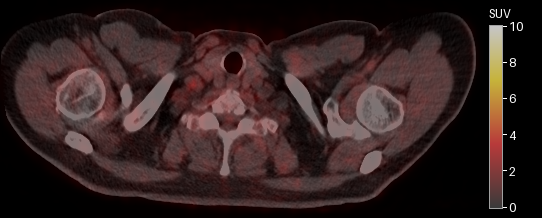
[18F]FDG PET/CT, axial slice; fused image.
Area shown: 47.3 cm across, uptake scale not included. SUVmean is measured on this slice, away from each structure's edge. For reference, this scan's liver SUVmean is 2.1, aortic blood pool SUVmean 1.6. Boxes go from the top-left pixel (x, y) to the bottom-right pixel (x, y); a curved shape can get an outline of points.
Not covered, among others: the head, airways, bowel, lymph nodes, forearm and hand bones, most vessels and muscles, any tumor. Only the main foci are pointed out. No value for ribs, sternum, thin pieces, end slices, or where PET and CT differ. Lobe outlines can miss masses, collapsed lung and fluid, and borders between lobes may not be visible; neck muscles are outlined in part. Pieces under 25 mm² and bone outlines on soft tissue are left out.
Lower neck and top of the chest.
On this slice:
Left lobe of the thyroid: (242, 51) to (261, 87); mean SUV 1.0, below the liver
Right lobe of the thyroid: (205, 54) to (222, 75); mean SUV 1.1, below the liver
Left paraspinal muscles: (232, 137) to (265, 172); mean SUV 0.9
Right paraspinal muscles: (188, 133) to (217, 165); mean SUV 0.7
Left clavicle: outline (285, 72) (294, 75) (305, 88) (319, 126) (288, 87) (284, 79); mean SUV 0.3
Right clavicle: outline (171, 70) (175, 75) (152, 115) (140, 127) (126, 128) (123, 125) (126, 118); mean SUV 0.7
Left humerus: (356, 86) to (403, 133); mean SUV 0.4
Right humerus: (56, 68) to (105, 120); mean SUV 0.7
Left scapula: (324, 103) to (373, 140) and (360, 151) to (380, 173); mean SUV 0.6
Right scapula: outline (125, 85) (132, 94) (132, 102) (131, 112) (123, 122) (114, 119) (93, 123) (89, 119) (101, 109) (114, 112) (120, 108) (121, 90) and (66, 132) to (91, 153); mean SUV 0.7
Vertebrae (parts of two levels): (194, 93) to (245, 113) and (188, 114) to (217, 130) and outline (243, 119) (255, 122) (262, 120) (267, 133) (238, 133) (228, 146) (225, 160) (228, 173) (221, 173) (224, 143) (220, 131) (236, 133) (240, 130) (238, 123); mean SUV 1.2
Right rib: (182, 115) to (187, 120)
Left rib: (264, 118) to (277, 132)